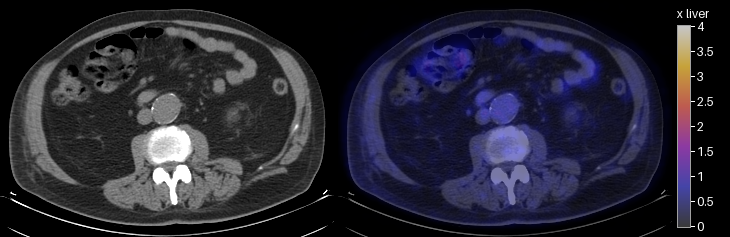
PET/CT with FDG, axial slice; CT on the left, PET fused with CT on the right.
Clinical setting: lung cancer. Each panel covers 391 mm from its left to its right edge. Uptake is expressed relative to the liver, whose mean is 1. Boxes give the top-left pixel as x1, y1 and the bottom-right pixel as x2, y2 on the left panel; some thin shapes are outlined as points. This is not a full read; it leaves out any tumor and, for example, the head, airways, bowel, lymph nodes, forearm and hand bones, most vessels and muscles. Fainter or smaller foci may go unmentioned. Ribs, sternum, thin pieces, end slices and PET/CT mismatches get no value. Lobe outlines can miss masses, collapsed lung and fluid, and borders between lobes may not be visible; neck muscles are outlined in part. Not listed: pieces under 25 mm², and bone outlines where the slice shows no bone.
The slice passes through the abdomen.
Outlined structures:
- Aorta: x1=152 y1=94 x2=181 y2=122; about 0.8 x liver
- IVC: x1=137 y1=108 x2=152 y2=124
- Left paraspinal muscles: x1=179 y1=169 x2=236 y2=207; about 0.3 x liver
- Right paraspinal muscles: x1=108 y1=181 x2=168 y2=208; about 0.3 x liver
- Left psoas muscle: x1=189 y1=130 x2=207 y2=160; about 0.5 x liver
- Right psoas muscle: x1=132 y1=137 x2=143 y2=170
- Vertebrae (parts of two levels): x1=151 y1=127 x2=188 y2=162 and x1=178 y1=165 x2=190 y2=181 and x1=153 y1=168 x2=160 y2=182 and outline 177,169 184,173 186,181 180,178 176,181 173,189 176,196 174,204 170,197 169,185 164,180 158,182 157,176 160,171 163,171 171,180